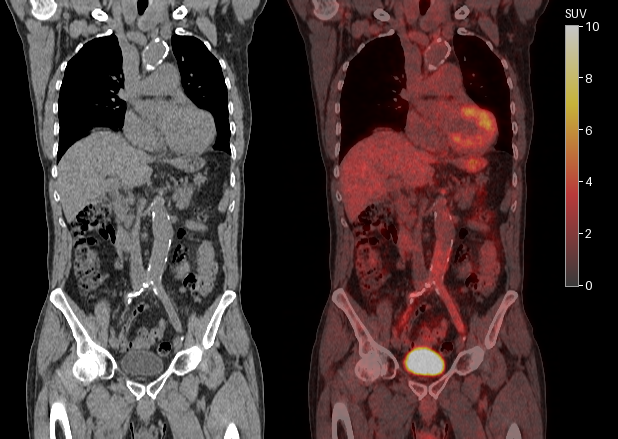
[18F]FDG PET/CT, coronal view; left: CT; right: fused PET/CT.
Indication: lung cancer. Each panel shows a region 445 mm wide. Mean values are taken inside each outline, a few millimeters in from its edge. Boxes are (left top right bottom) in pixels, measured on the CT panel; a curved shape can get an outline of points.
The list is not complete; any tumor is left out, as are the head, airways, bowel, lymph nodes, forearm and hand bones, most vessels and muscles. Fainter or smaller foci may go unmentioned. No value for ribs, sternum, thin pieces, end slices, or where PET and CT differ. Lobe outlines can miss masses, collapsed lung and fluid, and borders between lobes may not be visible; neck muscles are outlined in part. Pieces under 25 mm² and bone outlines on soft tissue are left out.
The plane lies in the middle of the trunk.
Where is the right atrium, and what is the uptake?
At (124 113 157 149); mean SUV 1.7.
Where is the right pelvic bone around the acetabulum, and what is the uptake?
Outline 57,287 59,287 68,307 83,326 88,337 112,356 115,362 115,374 110,378 101,378 97,374 95,366 89,361 80,359 77,354 77,341 73,335 73,330 64,313 50,299 52,291; mean SUV 1.3.
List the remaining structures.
Upper lobe of the left lung: (171 36 230 153); mean SUV 0.5
Left atrium: (138 101 175 132); mean SUV 1.9
Bladder: (121 351 162 374); peak above the display maximum of SUV 10
Left external iliac artery: (180 336 182 339)
Left gluteus medius: (231 315 245 340); mean SUV 0.9
Spleen: (218 189 227 211)
Pulmonary artery: (139 64 176 93); mean SUV 1.9
Right iliopsoas muscle: (68 298 108 346) and (71 385 83 399); mean SUV 1.2
Right lobe of the thyroid: (125 4 142 29)
Left iliac artery: (151 276 169 309); mean SUV 2.8
Right pubis: (127 381 143 399); mean SUV 1.8
Portal or splenic vein: (172 193 176 200)
Right ribs: (96 30 111 37) and (75 43 82 52) and (60 62 66 70) and (55 81 60 89) and (52 103 56 112) and (54 124 58 134) and (52 143 56 155) and (52 167 56 175) and (54 191 58 200) and (59 218 64 224)
Right clavicle: (92 9 106 20); mean SUV 0.7
Aorta: (146 197 172 277) and (142 41 165 67); mean SUV 2.1
Left external iliac or femoral vein: (173 336 181 350); mean SUV 1.3
Left gluteus minimus: (219 308 234 348); mean SUV 0.9
Right gluteus medius: (37 317 56 363); mean SUV 1.0
Middle lobe of the right lung: (59 94 124 127); mean SUV 0.6
Right iliac artery: outline 146,276 151,278 150,284 148,284 140,294 134,295 128,305 125,301 125,296 132,291 138,291 and (110 328 114 335)
Liver: (57 131 154 222); mean SUV 2.6
Left clavicle: (173 6 186 18); mean SUV 0.9
Left iliac bone: outline 224,291 233,291 235,295 232,301 223,308 211,346 204,348 205,330 212,315 219,307 219,300; mean SUV 1.5
IVC: (130 223 143 277); mean SUV 1.4
Pancreas: (175 184 192 209) and (124 214 133 226); mean SUV 1.6
Left ribs: (176 28 190 35) and (204 41 209 50) and (219 60 225 68) and (224 79 229 89) and (228 101 232 113) and (230 122 234 134) and (230 144 235 158) and (231 173 234 185) and (229 201 233 211)
Upper lobe of the right lung: (59 34 122 100); mean SUV 0.4
Left ventricle: (165 111 209 147); mean SUV 3.1
Right common iliac vein: (132 280 139 288)
Left iliopsoas muscle: outline 219,295 218,307 211,315 209,322 204,326 200,339 198,342 188,346 185,344 184,338 189,317 191,315 195,317 201,315 and (205 360 223 387); mean SUV 1.1
Right femur: (49 400 70 438) and (72 358 97 382); mean SUV 1.1
Heart muscle: outline 184,105 193,105 203,109 211,114 214,120 216,131 214,140 199,153 179,153 167,147 163,142 163,137 166,137 177,146 194,148 204,143 210,136 210,124 207,118 201,113 179,112 177,109; mean SUV 3.0
Left pelvic bone: outline 193,345 200,349 198,361 193,369 183,374 170,372 154,399 151,399 146,393 146,386 168,369 179,351 188,349; mean SUV 1.3
Left lobe of the thyroid: outline 155,0 158,0 157,5 160,10 159,12 156,10 152,11 147,19 147,22 145,23 145,29 143,29 144,11 150,8
Right humerus: (30 0 55 20); mean SUV 0.8
Stomach with its contents: (169 156 204 172); mean SUV 3.5
Right external iliac vein: (109 334 117 348)
Lower lobe of the right lung: (57 111 119 160); mean SUV 0.5
Right gluteus minimus: (55 310 70 359); mean SUV 1.0
Left femur: (224 422 238 438); mean SUV 0.7